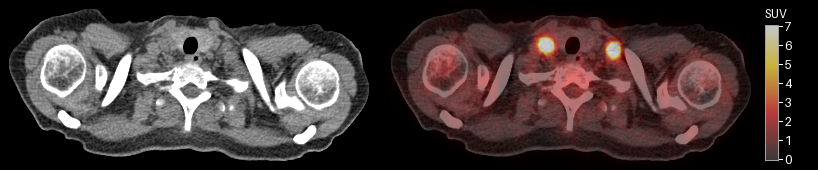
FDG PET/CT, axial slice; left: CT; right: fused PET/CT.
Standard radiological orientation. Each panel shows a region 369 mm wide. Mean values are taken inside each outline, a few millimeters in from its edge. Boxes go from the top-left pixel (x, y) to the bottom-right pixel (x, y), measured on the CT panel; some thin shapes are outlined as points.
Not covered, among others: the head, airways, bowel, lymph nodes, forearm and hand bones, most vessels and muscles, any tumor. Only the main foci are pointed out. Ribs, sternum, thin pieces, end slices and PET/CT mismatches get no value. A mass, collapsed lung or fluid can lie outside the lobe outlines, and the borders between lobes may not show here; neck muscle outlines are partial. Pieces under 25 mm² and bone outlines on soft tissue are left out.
The slice passes through the thoracic inlet.
Outlined structures:
Left thyroid lobe: (193, 29) to (212, 52); SUVmean about 0.9
Right thyroid lobe: (173, 29) to (192, 48)
Left deep back muscles: (194, 104) to (220, 127); SUVmean about 0.8
Right deep back muscles: (158, 99) to (181, 123); SUVmean about 0.8
Left clavicle: outline (244, 47) (258, 62) (267, 100) (252, 78) (243, 55)
Right clavicle: outline (127, 54) (130, 54) (130, 60) (123, 83) (113, 98) (103, 104) (115, 74)
Left humerus: (295, 61) to (338, 109); SUVmean about 0.8
Right humerus: (41, 45) to (85, 96); SUVmean about 1.2
Left scapula: (274, 83) to (310, 110) and (294, 125) to (315, 143); SUVmean about 1.1
Right scapula: (91, 67) to (106, 93) and (58, 111) to (79, 128); SUVmean about 1.2
Vertebra: outline (194, 67) (203, 71) (206, 87) (188, 81) (178, 89) (187, 99) (197, 98) (205, 91) (210, 95) (193, 108) (187, 129) (185, 110) (179, 99) (156, 85) (173, 84) (179, 70); SUVmean about 1.8
Right rib: (138, 70) to (173, 84)
Left rib: (234, 81) to (246, 90)
There is a focus of increased uptake in the lower neck, left of the midline, next to the left clavicle (peak over SUV 7, where the scale ends), at (223, 40) to (240, 60). Focal uptake in the lower neck, right of the midline, next to the right thyroid lobe, at (153, 35) to (173, 56): peak over SUV 7, where the scale ends.